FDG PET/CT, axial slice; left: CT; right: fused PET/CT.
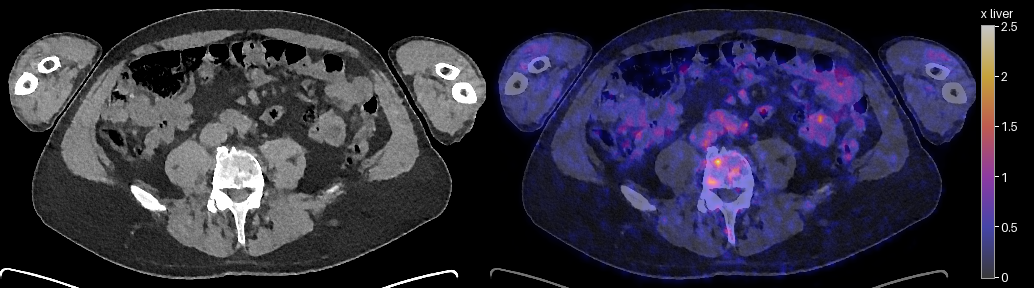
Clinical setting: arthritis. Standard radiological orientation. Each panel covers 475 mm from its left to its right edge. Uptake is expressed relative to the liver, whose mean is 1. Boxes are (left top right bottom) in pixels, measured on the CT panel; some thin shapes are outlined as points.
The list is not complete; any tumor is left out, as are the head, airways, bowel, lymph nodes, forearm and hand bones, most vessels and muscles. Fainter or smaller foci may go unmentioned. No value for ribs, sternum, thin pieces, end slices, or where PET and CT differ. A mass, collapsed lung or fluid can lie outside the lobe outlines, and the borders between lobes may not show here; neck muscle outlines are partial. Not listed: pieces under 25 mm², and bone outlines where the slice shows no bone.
Lower abdomen, at the iliac crests.
Aorta at (239 117 249 124). Left common iliac artery: (238 126 248 132). The right common iliac artery is at (222 112 237 125). Inferior vena cava (201 123 226 145): mean uptake 0.7 times the liver's. The left deep back muscles are at (248 201 310 252), mean uptake 0.2 times the liver's. Right deep back muscles, (169 206 233 254), mean uptake 0.3 times the liver's. The left psoas is at (263 139 302 185), mean uptake 0.2 times the liver's. Right psoas, (168 141 210 188), mean uptake 0.2 times the liver's. Right ilium: (132 186 164 209). Vertebra (209 146 265 243): mean uptake 0.8 times the liver's.